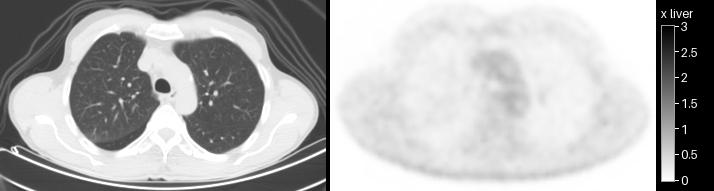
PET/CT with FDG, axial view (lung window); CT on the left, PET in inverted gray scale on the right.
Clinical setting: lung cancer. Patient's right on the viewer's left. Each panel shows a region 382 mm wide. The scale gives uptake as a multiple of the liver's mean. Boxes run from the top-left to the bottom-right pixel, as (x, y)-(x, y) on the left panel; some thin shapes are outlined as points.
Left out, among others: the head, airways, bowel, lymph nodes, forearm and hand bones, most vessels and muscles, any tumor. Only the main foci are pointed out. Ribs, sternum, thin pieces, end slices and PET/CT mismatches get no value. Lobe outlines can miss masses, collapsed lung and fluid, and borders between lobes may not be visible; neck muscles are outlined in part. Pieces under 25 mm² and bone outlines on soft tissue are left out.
Thoracic level.
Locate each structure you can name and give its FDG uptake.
Left lower lobe, (183, 116)-(255, 154), mean uptake 0.2 times the liver's. The right lower lobe is at outline (145, 123) (142, 133) (121, 149) (106, 150) (94, 143) (120, 137). The left upper lobe is at (172, 37)-(263, 125), mean uptake 0.2 times the liver's. Right upper lobe (69, 32)-(158, 142): mean uptake 0.2 times the liver's. The aorta is at (162, 57)-(196, 113), mean uptake 0.7 times the liver's. Left deep back muscles, (169, 148)-(193, 167), mean uptake 0.4 times the liver's. Right deep back muscles (138, 147)-(161, 165): mean uptake 0.4 times the liver's. Left scapula at outline (288, 114) (294, 114) (294, 119) (290, 122) (280, 124) (275, 129) (270, 142) (264, 148) (236, 163) (245, 154) (260, 149) (268, 141) (276, 125). The right scapula is at outline (39, 115) (47, 116) (53, 121) (57, 135) (64, 143) (77, 151) (89, 154) (99, 164) (93, 164) (86, 155) (66, 147) (57, 138) (51, 124) (40, 123) (36, 119). The sternum is at (148, 24)-(180, 39). Vertebrae (parts of two levels): (151, 106)-(181, 128) and (151, 131)-(163, 142) and (169, 132)-(180, 143) and (154, 140)-(176, 158) and (139, 142)-(151, 152) and (180, 144)-(191, 154). The right ribs are at (95, 27)-(114, 39) and (63, 82)-(69, 103) and (66, 116)-(75, 134) and outline (148, 125) (151, 127) (151, 132) (138, 146) (136, 151) (125, 155) (118, 155) (119, 152) (136, 141) (145, 132) and (81, 139)-(97, 154). Left ribs at (215, 32)-(231, 39) and (258, 66)-(268, 86) and (262, 103)-(269, 122) and outline (183, 125) (188, 136) (199, 147) (212, 155) (224, 156) (224, 159) (211, 160) (195, 155) (180, 132) and (243, 134)-(257, 150).